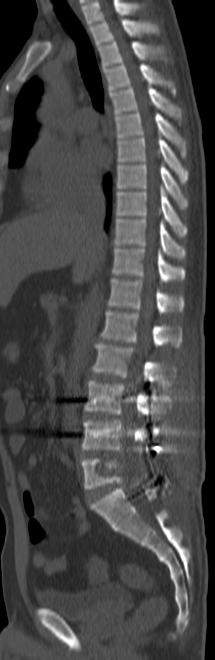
CT, side view through the middle of the spine, bone window.
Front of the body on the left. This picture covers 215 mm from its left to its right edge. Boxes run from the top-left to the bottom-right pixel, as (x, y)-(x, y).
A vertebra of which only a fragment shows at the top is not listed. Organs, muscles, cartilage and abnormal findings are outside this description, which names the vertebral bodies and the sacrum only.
T1: (84, 4)-(101, 21). The T2 vertebra is at (93, 24)-(111, 41). T3 at (101, 45)-(119, 65). The T4 vertebra is at (106, 67)-(128, 89). T5: (111, 90)-(136, 111). The T6 vertebra is at (115, 114)-(142, 137). T7: (118, 139)-(145, 161). The T8 vertebra is at (117, 165)-(147, 188). T9: (117, 192)-(147, 215). T10 at (115, 219)-(145, 242). T11: (114, 249)-(143, 273). T12: (109, 279)-(140, 306). The L1 vertebra is at (105, 312)-(136, 341). L2 at (95, 345)-(130, 374). L3 at (87, 383)-(122, 413). The L4 vertebra is at (84, 420)-(120, 449). L5 at (84, 456)-(119, 486). The sacrum and coccyx are at (90, 489)-(190, 632).